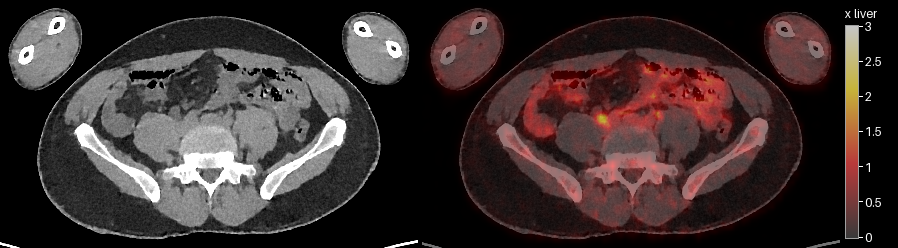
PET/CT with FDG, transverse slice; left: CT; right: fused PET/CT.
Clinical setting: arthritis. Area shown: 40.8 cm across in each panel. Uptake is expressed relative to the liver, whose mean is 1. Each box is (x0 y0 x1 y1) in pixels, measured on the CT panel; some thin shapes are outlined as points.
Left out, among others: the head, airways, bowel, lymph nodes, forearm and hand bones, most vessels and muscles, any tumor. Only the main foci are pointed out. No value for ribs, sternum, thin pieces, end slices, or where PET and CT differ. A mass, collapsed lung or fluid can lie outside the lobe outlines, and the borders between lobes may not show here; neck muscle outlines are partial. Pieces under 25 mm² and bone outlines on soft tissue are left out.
Lower abdomen, at the iliac crests.
[{"structure": "left iliac artery", "location": "(222 113 232 124)"}, {"structure": "right iliac artery", "location": "(185 110 198 121)"}, {"structure": "left iliac vein", "location": "(200 113 228 127)"}, {"structure": "right iliac vein", "location": "(179 119 193 133)"}, {"structure": "left paraspinal muscles", "location": "(216 187 259 223)", "uptake": "about 0.3 x liver"}, {"structure": "right paraspinal muscles", "location": "(163 183 205 223)", "uptake": "about 0.3 x liver"}, {"structure": "left gluteus medius", "location": "outline 330,150 333,150 332,159 321,173 295,189 279,192 280,185 294,171", "uptake": "about 0.2 x liver"}, {"structure": "right gluteus medius", "location": "outline 88,151 132,177 141,188 142,196 120,189 89,161", "uptake": "about 0.2 x liver"}, {"structure": "left psoas muscle", "location": "(234 110 275 155)", "uptake": "about 0.2 x liver"}, {"structure": "left iliopsoas muscle", "location": "(282 136 318 161)"}, {"structure": "right psoas muscle", "location": "(136 114 179 159)", "uptake": "about 0.2 x liver"}, {"structure": "right iliacus muscle", "location": "(108 145 142 167)"}, {"structure": "left iliac bone", "location": "outline 335,116 346,122 342,143 287,174 271,198 263,200 260,190 267,176 306,155 320,140 327,122", "uptake": "about 0.5 x liver"}, {"structure": "right iliac bone", "location": "outline 80,122 91,127 109,155 156,182 160,195 157,203 152,203 133,177 80,144 75,134 75,127", "uptake": "about 0.5 x liver"}, {"structure": "vertebra", "location": "outline 221,150 231,150 235,161 251,164 256,174 243,175 237,183 224,180 218,184 209,199 209,206 209,195 202,184 194,180 183,183 179,178 163,175 164,170 183,161 183,153 216,153", "uptake": "about 0.6 x liver"}]